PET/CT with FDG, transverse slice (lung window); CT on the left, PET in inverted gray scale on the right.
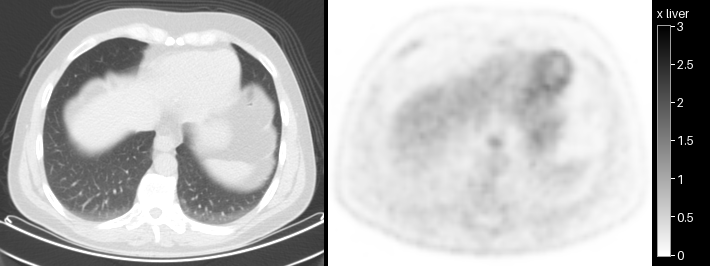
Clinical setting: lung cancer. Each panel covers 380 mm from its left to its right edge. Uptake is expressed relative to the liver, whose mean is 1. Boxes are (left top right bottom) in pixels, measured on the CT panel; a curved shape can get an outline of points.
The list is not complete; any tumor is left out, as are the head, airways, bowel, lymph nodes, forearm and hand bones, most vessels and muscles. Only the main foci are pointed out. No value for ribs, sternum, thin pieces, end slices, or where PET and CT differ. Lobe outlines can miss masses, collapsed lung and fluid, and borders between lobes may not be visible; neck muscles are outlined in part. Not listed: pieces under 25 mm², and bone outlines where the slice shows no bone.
Lower chest and upper abdomen.
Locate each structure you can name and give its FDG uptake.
On this slice:
Liver: (75 86 157 139); mean uptake on this slice 0.8 times the whole liver's mean
Left lower lobe: outline 277,99 281,119 277,164 270,185 261,199 249,212 231,222 204,223 189,217 182,210 177,196 179,172 176,147 184,137 182,125 188,124 193,129 195,150 217,178 231,186 251,188 262,182 272,169 276,132 272,127 271,101; mean uptake 0.3 times the liver's
Right lower lobe: (43 102 154 221); mean uptake 0.3 times the liver's
Right middle lobe: (48 37 148 104); mean uptake 0.1 times the liver's
Left upper lobe: (232 44 277 100)
Spleen: (211 160 251 178)
Stomach: (202 122 230 148)
Myocardium: (188 51 239 117)
Left ventricle: (209 56 233 85); mean uptake 0.9 times the liver's
Right ventricle: (152 51 212 100); mean uptake 0.6 times the liver's
Aorta: (154 154 176 174); mean uptake 0.6 times the liver's
Inferior vena cava: (131 110 158 130); mean uptake 0.6 times the liver's
Left deep back muscles: (161 228 203 245); mean uptake 0.3 times the liver's
Right deep back muscles: (111 226 152 241); mean uptake 0.3 times the liver's
Sternum: (166 38 182 44)
Vertebrae (parts of two levels): (126 175 184 232) and (153 227 158 240)
Right ribs: (68 44 86 59) and (42 85 51 108) and (36 135 42 159) and (43 185 64 215) and outline 136,204 139,205 139,212 126,223 106,228 100,227 103,223 123,216
Left ribs: (261 57 276 77) and (281 102 287 125) and (279 142 285 164) and (259 180 277 209) and outline 174,204 191,221 212,227 228,228 230,232 209,233 193,229 173,215